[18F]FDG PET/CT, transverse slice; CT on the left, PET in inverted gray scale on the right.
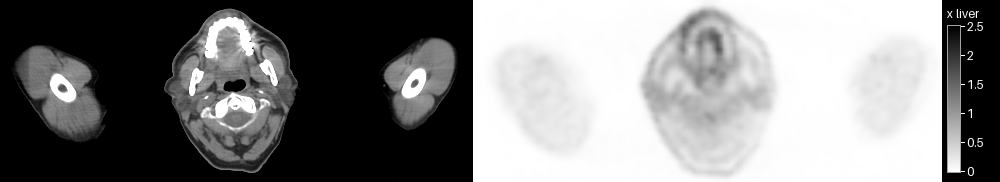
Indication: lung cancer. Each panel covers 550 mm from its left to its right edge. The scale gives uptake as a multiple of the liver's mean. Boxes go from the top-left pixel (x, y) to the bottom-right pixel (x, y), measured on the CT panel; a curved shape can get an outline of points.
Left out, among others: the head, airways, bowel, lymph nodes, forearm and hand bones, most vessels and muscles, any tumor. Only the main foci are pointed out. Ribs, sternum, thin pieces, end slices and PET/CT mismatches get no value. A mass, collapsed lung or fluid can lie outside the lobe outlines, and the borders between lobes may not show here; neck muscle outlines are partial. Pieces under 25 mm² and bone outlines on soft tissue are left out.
Level of the upper cervical spine.
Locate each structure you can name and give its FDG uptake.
Left humerus (402, 68) to (425, 97): about 0.2 x liver. The right humerus is at (50, 74) to (75, 101), about 0.3 x liver. Cervical vertebrae (parts of two levels): (240, 97) to (255, 111) and (229, 98) to (240, 108) and (215, 99) to (227, 117) and (260, 99) to (269, 107) and (201, 108) to (211, 117).
There is a focus of increased uptake at the level of the upper neck, over 4 cm in front of the spine, near the midline (up to 1.7 x liver), at (236, 32) to (248, 53). There is a focus of increased uptake at the level of the upper neck, over 4 cm in front of the spine (up to 1.5 x liver), at (216, 19) to (221, 24). A focus of increased uptake lies at the level of the upper neck, over 4 cm in front of the spine, at (209, 27) to (213, 35); up to 1.5 x liver.